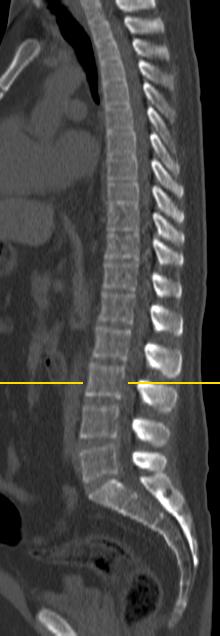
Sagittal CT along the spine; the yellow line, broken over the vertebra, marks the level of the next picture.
The line crosses the L3 vertebral body.
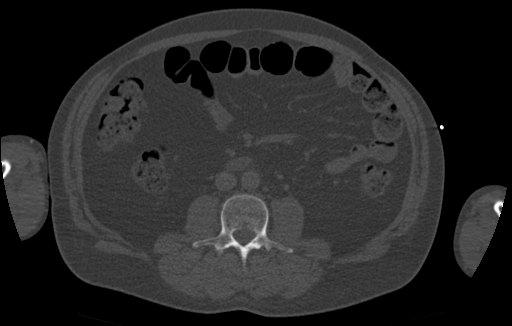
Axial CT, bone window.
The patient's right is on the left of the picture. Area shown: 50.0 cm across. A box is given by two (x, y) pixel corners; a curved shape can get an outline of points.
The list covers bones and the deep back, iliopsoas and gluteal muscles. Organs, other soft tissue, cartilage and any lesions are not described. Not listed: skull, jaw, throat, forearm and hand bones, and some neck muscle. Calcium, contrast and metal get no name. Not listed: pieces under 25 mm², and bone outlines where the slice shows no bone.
Anatomy:
L3: outline (237, 195) (254, 196) (265, 204) (268, 212) (265, 235) (291, 249) (290, 252) (276, 246) (252, 248) (243, 264) (241, 252) (234, 246) (220, 252) (211, 243) (194, 246) (194, 242) (216, 238) (220, 234) (223, 204)
Left paraspinal muscles: (251, 253)-(316, 297)
Right paraspinal muscles: (163, 250)-(239, 297)
Left psoas muscle: (271, 198)-(302, 240)
Right psoas muscle: (186, 196)-(217, 235)